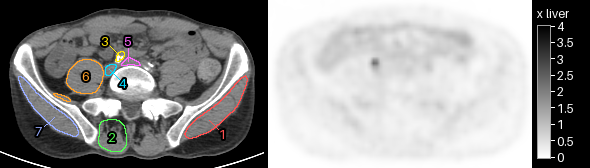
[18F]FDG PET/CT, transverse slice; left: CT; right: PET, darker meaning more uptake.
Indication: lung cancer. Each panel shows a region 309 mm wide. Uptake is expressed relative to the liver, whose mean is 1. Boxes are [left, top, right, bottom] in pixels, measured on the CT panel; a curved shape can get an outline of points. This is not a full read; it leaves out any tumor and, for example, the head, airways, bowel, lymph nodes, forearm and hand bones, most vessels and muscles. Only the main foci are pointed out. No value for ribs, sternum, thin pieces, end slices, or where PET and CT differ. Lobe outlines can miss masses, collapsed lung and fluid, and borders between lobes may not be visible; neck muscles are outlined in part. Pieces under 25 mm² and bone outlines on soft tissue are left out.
Pelvis.
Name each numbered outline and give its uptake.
1: left gluteus medius, mean uptake 0.3 times the liver's
2: right deep back muscles, mean uptake 0.3 times the liver's
3: right iliac artery
4: right iliac vein
5: left iliac vein
6: right psoas and iliacus, mean uptake 0.4 times the liver's
7: right gluteus medius, mean uptake 0.3 times the liver's
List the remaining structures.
Left iliac artery: [144, 62, 153, 69]
Left deep back muscles: [135, 124, 165, 153]; mean uptake 0.3 times the liver's
Left psoas: [160, 61, 192, 93]; mean uptake 0.3 times the liver's
Left iliacus: outline 220,78 218,87 208,98 196,104 189,103 190,100 197,97
Left ilium: outline 234,44 241,46 244,51 246,70 218,99 188,122 178,144 171,146 167,138 169,129 186,107 200,105 216,92 225,76; mean uptake 0.4 times the liver's
Right ilium: outline 25,44 30,47 37,76 44,88 58,100 75,106 95,128 96,135 91,143 86,142 73,118 51,102 17,69 14,59 19,48; mean uptake 0.5 times the liver's
Sacrum: [142, 99, 181, 117] and [82, 98, 120, 114]; mean uptake 0.6 times the liver's
Vertebra: [110, 66, 153, 91] and [110, 112, 116, 115] and [145, 113, 151, 117]; mean uptake 0.5 times the liver's